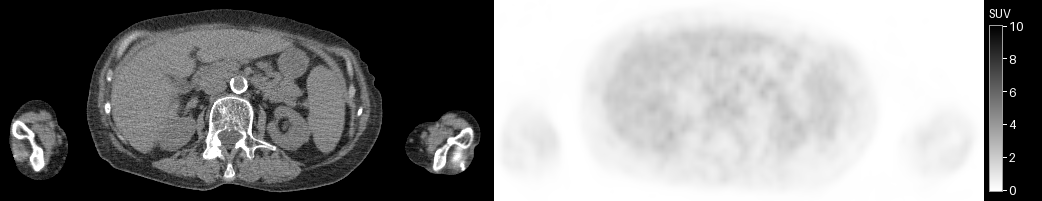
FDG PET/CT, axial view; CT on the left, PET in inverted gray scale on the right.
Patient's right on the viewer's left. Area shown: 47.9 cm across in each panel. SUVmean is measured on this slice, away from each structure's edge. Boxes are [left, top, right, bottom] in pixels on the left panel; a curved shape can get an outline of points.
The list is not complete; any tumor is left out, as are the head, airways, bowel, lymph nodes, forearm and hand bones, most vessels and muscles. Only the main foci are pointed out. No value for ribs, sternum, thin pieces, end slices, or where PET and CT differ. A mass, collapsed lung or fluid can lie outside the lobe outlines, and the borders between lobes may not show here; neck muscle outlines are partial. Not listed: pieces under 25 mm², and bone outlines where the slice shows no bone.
Abdomen.
| Structure | Location | Uptake |
|---|---|---|
| gallbladder | [174, 79, 182, 88] | - |
| left kidney | [268, 105, 310, 149] | SUVmean 1.9 |
| right kidney | [158, 105, 194, 149] | SUVmean 2.0 |
| liver | outline 217,29 270,33 287,41 289,46 271,53 231,55 211,61 200,60 197,49 193,48 190,51 194,62 192,72 183,78 170,78 176,88 173,106 153,147 146,152 135,149 112,116 112,86 124,60 162,38 | SUVmean 1.9 |
| pancreas | [206, 59, 236, 77] and [286, 84, 299, 103] and [266, 69, 279, 81] | SUVmean 1.7 |
| spleen | [306, 65, 344, 152] | SUVmean 1.7 |
| stomach | [280, 47, 307, 77] | SUVmean 1.7 |
| aorta | [231, 76, 247, 92] | SUVmean 1.7 |
| inferior vena cava | [201, 76, 225, 94] | SUVmean 1.9 |
| left deep back muscles | [238, 150, 294, 180] | SUVmean 0.8 |
| right deep back muscles | [164, 155, 220, 180] | SUVmean 0.9 |
| left psoas | [257, 112, 265, 134] | - |
| right psoas | [195, 115, 202, 132] | - |
| left humerus | [433, 128, 472, 170] | SUVmean 0.5 |
| right humerus | [13, 120, 43, 169] | SUVmean 0.5 |
| vertebrae (parts of two levels) | [203, 96, 274, 158] and [212, 149, 220, 157] and [224, 164, 234, 177] | SUVmean 1.9 |
| right rib | [106, 104, 110, 112] | - |